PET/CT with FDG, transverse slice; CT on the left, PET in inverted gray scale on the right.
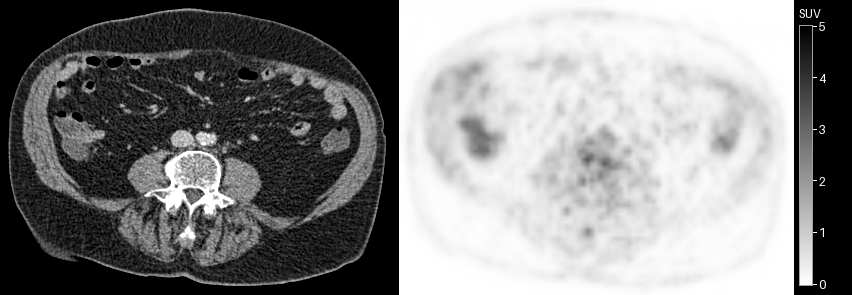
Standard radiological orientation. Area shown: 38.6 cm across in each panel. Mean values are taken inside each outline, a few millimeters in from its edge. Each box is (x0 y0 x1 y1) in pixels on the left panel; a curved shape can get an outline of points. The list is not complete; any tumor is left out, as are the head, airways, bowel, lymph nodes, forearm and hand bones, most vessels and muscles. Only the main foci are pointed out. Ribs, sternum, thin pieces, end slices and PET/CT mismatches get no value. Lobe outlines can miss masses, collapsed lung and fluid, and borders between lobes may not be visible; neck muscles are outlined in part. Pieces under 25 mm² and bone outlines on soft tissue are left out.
The slice passes through the abdomen.
Structures:
- Aorta: (197 132 209 143)
- Left common iliac artery: (207 134 216 143)
- Right common iliac artery: (198 134 203 139)
- Inferior vena cava: (170 131 193 147); SUVmean about 1.1
- Left deep back muscles: (197 212 256 264); SUVmean about 0.6
- Right deep back muscles: (120 206 180 257); SUVmean about 0.5
- Left psoas: (224 158 257 199); SUVmean about 0.9
- Right psoas: (132 152 163 190); SUVmean about 1.0
- Vertebra: (146 151 233 213); SUVmean about 1.7